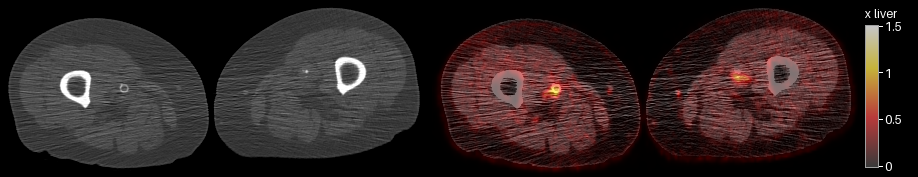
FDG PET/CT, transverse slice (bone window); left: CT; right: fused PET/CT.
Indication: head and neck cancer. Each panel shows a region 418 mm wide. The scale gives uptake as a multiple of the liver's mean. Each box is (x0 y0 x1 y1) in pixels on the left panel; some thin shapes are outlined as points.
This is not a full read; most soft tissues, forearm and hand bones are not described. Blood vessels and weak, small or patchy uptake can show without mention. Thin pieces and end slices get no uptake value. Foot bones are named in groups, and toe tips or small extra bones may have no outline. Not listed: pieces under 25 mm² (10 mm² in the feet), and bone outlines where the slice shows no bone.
Thigh level.
[{"structure": "left femur", "location": "(334 56 366 94)", "uptake": "mean uptake 0.1 times the liver's"}, {"structure": "right femur", "location": "(59 70 91 108)", "uptake": "mean uptake 0.1 times the liver's"}]